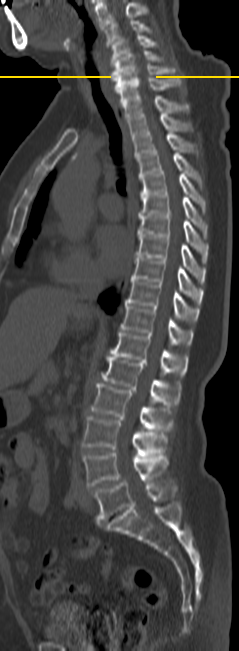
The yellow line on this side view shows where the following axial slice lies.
The line crosses the C6 vertebral body.
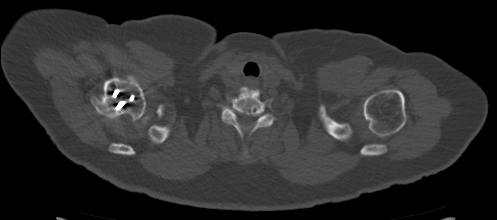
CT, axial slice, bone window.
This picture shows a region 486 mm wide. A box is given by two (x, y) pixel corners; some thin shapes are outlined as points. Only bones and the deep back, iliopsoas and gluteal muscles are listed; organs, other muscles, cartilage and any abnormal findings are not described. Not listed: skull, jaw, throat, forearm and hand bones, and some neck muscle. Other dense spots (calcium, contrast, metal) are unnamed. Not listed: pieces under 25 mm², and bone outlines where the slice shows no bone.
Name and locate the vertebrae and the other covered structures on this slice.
C6 vertebra: (218, 91)-(272, 137). Left clavicle at (319, 106)-(353, 139). Right clavicle: (147, 125)-(170, 142). Left humerus: (363, 88)-(406, 136). The right humerus is at (98, 77)-(144, 119). Left scapula: (361, 143)-(386, 155). Right scapula at (110, 143)-(134, 155) and (131, 117)-(147, 128) and (158, 107)-(162, 116). Left deep back muscles (part) at (252, 129)-(277, 157). Right deep back muscles (part): (208, 123)-(236, 153).